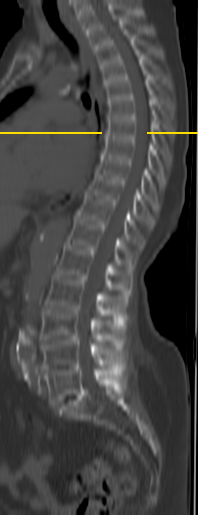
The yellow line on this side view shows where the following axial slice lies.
The slice is at T7.
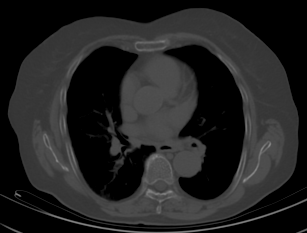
Axial CT, bone window.
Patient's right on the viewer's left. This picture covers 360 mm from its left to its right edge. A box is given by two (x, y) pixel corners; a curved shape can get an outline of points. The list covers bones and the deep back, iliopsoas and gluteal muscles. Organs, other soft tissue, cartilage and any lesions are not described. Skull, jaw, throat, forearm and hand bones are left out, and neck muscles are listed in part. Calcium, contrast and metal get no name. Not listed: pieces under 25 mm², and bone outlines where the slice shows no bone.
On this slice:
- Part of T6: (157, 204)-(160, 213)
- T7: (145, 155)-(172, 184) and (145, 190)-(180, 201)
- Left rib 4: (221, 59)-(236, 74)
- Left rib 5: (240, 88)-(247, 102)
- Left rib 6: (245, 117)-(250, 137)
- Left rib 7: (231, 154)-(245, 191)
- Right rib 4: (67, 60)-(79, 77)
- Right rib 5: (60, 90)-(65, 105)
- Right rib 6: (60, 118)-(65, 134)
- Right rib 7: (67, 146)-(77, 175)
- Sternum: (135, 40)-(166, 51)
- Left scapula: (243, 142)-(270, 182)
- Right scapula: (43, 135)-(68, 171)
- Left paraspinal muscles: (163, 200)-(192, 213)
- Right paraspinal muscles: (128, 200)-(154, 213)